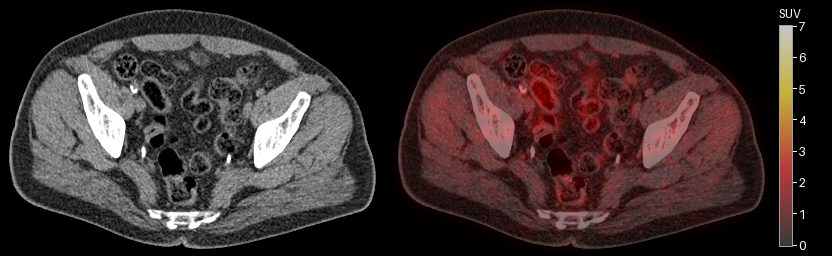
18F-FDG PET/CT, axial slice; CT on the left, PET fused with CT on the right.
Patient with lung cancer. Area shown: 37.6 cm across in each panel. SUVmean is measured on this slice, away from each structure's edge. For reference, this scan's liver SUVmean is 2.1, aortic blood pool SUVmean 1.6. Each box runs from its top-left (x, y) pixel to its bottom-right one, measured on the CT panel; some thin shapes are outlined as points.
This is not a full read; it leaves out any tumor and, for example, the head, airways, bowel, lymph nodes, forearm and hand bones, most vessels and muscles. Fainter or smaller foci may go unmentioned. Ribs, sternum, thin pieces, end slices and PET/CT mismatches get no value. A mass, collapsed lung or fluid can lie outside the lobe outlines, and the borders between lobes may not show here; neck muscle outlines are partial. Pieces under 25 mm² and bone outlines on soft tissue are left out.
Pelvis.
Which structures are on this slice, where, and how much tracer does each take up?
Outlined structures:
Left iliac artery: (257, 88) to (263, 96)
Right iliac artery: (130, 83) to (137, 91)
Left iliac vein: (243, 102) to (252, 117)
Right iliac vein: (133, 95) to (145, 110)
Left gluteus maximus: (221, 166) to (349, 228); SUVmean 0.6
Right gluteus maximus: outline (35, 143) (122, 188) (145, 212) (145, 224) (132, 224) (109, 208) (41, 181) (32, 165); SUVmean 0.7
Left gluteus medius: outline (335, 102) (343, 106) (346, 114) (346, 130) (337, 151) (336, 165) (313, 178) (269, 184) (267, 177) (272, 172) (293, 162) (320, 137) (324, 130) (324, 112) (330, 103); SUVmean 1.0
Right gluteus medius: (33, 83) to (75, 154); SUVmean 1.2
Left gluteus minimus: outline (318, 100) (326, 100) (328, 105) (313, 136) (291, 158) (281, 159); SUVmean 0.9
Right gluteus minimus: outline (64, 75) (74, 85) (80, 113) (99, 147) (81, 141) (61, 113) (60, 78); SUVmean 1.1
Left iliopsoas: (250, 75) to (317, 122); SUVmean 0.9
Right iliopsoas: (75, 62) to (132, 114); SUVmean 1.0
Left ilium: (253, 92) to (309, 167); SUVmean 1.2
Right ilium: (78, 74) to (125, 158); SUVmean 1.2
Sacrum: (149, 209) to (219, 228); SUVmean 0.7